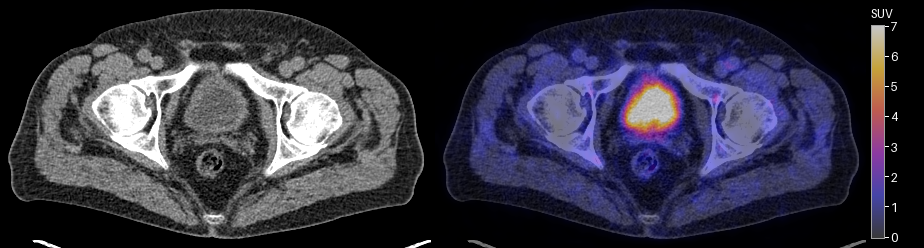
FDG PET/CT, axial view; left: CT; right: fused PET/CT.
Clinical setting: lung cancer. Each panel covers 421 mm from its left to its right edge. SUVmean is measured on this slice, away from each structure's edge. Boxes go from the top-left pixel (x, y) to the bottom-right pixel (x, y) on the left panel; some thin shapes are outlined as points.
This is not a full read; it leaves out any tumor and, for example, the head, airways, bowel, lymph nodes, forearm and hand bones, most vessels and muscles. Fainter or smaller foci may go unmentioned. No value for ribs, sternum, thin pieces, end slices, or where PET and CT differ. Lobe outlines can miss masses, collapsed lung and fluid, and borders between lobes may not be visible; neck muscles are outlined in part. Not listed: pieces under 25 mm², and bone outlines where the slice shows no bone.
Pelvis.
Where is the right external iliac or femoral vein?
At (150, 57) to (164, 68).
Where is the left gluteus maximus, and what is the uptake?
Outline (384, 153) (392, 157) (393, 166) (390, 176) (381, 183) (333, 194) (255, 222) (240, 223) (237, 220) (237, 212) (245, 201) (276, 184) (353, 163) (367, 155); SUVmean 0.7.
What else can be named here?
Left iliopsoas: (300, 64) to (339, 88); SUVmean 1.1
Left hip bone: outline (231, 63) (246, 63) (263, 78) (304, 87) (306, 91) (298, 99) (296, 96) (282, 104) (281, 122) (288, 133) (289, 127) (297, 138) (323, 143) (323, 146) (312, 156) (285, 163) (267, 176) (265, 170) (273, 162) (277, 148) (276, 109) (244, 80) (225, 71) (225, 64); SUVmean 1.2
Right femur: (92, 83) to (150, 136); SUVmean 0.6
Right iliopsoas: (102, 53) to (136, 76); SUVmean 1.0
Coccyx or lowest sacrum: (205, 215) to (221, 223)
Urinary bladder: (184, 75) to (247, 131); peak above SUV 7, the top of the scale
Left gluteus medius: (365, 146) to (375, 154)
Left external iliac or femoral artery: (293, 57) to (304, 69)
Left femur: (287, 91) to (342, 145); SUVmean 0.7
Left gluteus minimus: (354, 121) to (358, 129)
Right gluteus minimus: (70, 87) to (84, 131)
Left external iliac or femoral vein: (279, 61) to (293, 77)
Right external iliac or femoral artery: (137, 49) to (150, 62)
Right hip bone around the acetabulum: outline (191, 63) (199, 64) (201, 68) (193, 73) (186, 85) (170, 92) (161, 104) (158, 148) (166, 165) (157, 165) (141, 152) (116, 142) (113, 132) (138, 129) (151, 106) (150, 98) (145, 94) (143, 97) (130, 81) (173, 75); SUVmean 1.2
Right gluteus medius: (40, 87) to (72, 146); SUVmean 0.8
Right gluteus maximus: outline (46, 146) (79, 157) (115, 161) (158, 181) (186, 203) (189, 222) (171, 219) (109, 189) (51, 179) (43, 173) (39, 163) (40, 153); SUVmean 0.7